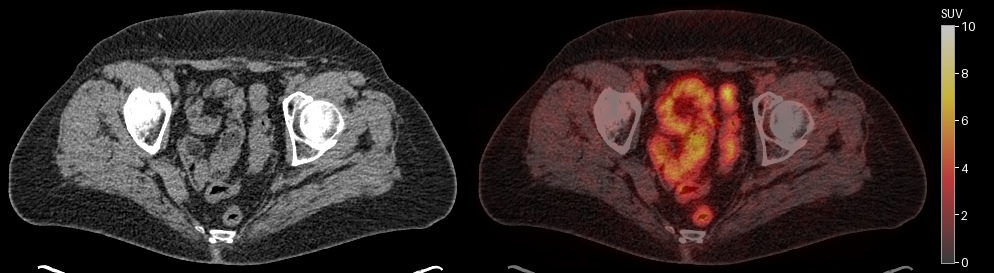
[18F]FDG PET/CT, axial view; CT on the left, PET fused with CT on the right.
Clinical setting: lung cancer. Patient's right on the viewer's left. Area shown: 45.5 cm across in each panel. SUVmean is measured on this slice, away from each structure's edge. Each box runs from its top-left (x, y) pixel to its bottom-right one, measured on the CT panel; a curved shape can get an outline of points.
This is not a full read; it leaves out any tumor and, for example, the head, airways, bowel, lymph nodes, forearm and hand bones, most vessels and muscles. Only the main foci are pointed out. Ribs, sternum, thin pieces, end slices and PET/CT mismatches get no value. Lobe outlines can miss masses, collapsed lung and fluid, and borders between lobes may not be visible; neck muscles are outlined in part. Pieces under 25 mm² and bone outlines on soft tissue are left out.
Pelvic level.
The left external iliac or femoral artery is at (294, 72) to (305, 82). Right external iliac or femoral artery at (163, 69) to (173, 79). The left external iliac or femoral vein is at (286, 80) to (296, 93). Right external iliac or femoral vein: (169, 80) to (179, 93). The left gluteus maximus is at outline (379, 160) (389, 161) (393, 174) (390, 184) (382, 190) (346, 197) (272, 233) (257, 234) (254, 231) (254, 225) (266, 209) (285, 195) (314, 181), SUVmean 0.7. The right gluteus maximus is at outline (65, 149) (104, 158) (144, 175) (182, 212) (192, 230) (187, 234) (180, 233) (130, 197) (72, 179) (60, 165) (60, 154), SUVmean 0.7. Left gluteus medius (348, 120) to (387, 165): SUVmean 0.9. Right gluteus medius (62, 92) to (115, 157): SUVmean 1.0. The left gluteus minimus is at outline (360, 108) (365, 111) (364, 127) (355, 144) (344, 156) (328, 160) (350, 131), SUVmean 1.1. Right gluteus minimus (100, 91) to (133, 145): SUVmean 1.1. The left iliopsoas is at (300, 72) to (349, 96), SUVmean 1.0. The right iliopsoas is at (117, 63) to (167, 91), SUVmean 0.9. Left ilium and acetabulum (282, 92) to (335, 165): SUVmean 1.0. Right ilium and acetabulum (123, 88) to (172, 153): SUVmean 0.9. Sacrum: (209, 229) to (235, 242) and (196, 226) to (204, 231). The left femur is at (299, 99) to (345, 142), SUVmean 0.6.
Further areas of uptake in the abdomen or pelvis: (182, 79) to (245, 180), (251, 85) to (263, 107), (254, 137) to (264, 159), (227, 210) to (238, 220), (207, 184) to (214, 192) and (259, 120) to (264, 130); highest among them: peak SUV 7.9 in this picture.